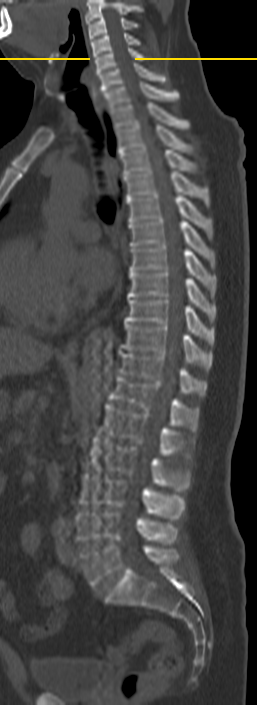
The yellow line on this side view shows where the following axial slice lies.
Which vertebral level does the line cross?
Level: C5.
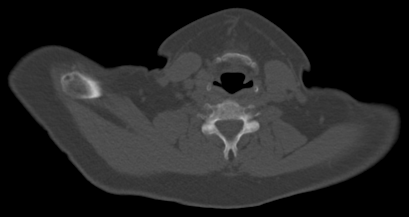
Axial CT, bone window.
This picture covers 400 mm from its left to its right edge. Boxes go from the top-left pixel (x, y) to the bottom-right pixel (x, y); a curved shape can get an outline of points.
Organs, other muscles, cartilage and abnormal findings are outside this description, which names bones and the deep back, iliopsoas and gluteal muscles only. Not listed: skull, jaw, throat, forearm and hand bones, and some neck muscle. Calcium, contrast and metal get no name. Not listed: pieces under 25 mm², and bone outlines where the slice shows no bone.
C5: outline (225, 101) (233, 101) (242, 107) (252, 104) (253, 108) (246, 112) (259, 113) (247, 121) (256, 121) (258, 128) (243, 132) (235, 144) (236, 154) (230, 148) (227, 159) (223, 154) (225, 143) (222, 138) (215, 132) (205, 134) (202, 131) (205, 120) (197, 115) (213, 112) (205, 108) (205, 104) (215, 106). The right clavicle is at (61, 71) to (102, 97).